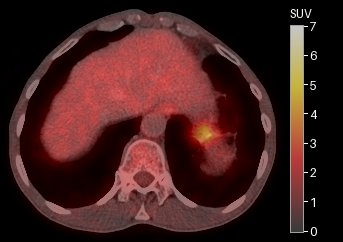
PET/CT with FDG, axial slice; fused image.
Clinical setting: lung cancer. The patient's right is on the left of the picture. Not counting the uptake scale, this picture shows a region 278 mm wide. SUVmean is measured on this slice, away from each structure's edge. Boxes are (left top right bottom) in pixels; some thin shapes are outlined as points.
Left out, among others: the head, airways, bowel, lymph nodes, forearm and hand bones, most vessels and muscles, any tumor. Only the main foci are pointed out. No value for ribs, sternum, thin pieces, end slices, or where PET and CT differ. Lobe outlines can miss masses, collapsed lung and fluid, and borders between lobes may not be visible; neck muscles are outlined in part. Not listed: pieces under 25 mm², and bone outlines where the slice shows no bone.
Lower chest and upper abdomen.
Outlined structures:
Liver: (43 30 213 156); mean SUV 2.0
Lower lobe of the left lung: (166 56 264 206); mean SUV 0.5
Lower lobe of the right lung: outline 85,37 107,41 74,61 62,83 51,94 36,131 40,149 54,161 73,161 88,153 112,125 139,119 139,127 122,147 110,189 93,203 61,206 48,200 29,178 21,158 20,136 29,101 41,79 58,57; mean SUV 0.5
Middle lobe of the right lung: (86 27 130 39)
Spleen: (211 148 231 163)
Aorta: (142 113 165 136); mean SUV 1.1
IVC: (102 102 130 120); mean SUV 1.5
Left paraspinal muscles: (149 201 207 226); mean SUV 0.7
Right paraspinal muscles: (85 199 137 224); mean SUV 0.7
Vertebrae (parts of two levels): (118 139 170 203) and (135 207 148 218); mean SUV 1.9
Right ribs: (54 39 77 56) and (26 79 39 98) and (17 114 24 135) and (15 154 27 183) and (97 172 121 204) and (46 201 68 213)
Left ribs: (214 44 239 64) and (251 84 261 98) and (262 114 270 130) and (259 151 267 176) and (164 174 196 206) and (223 196 244 212)